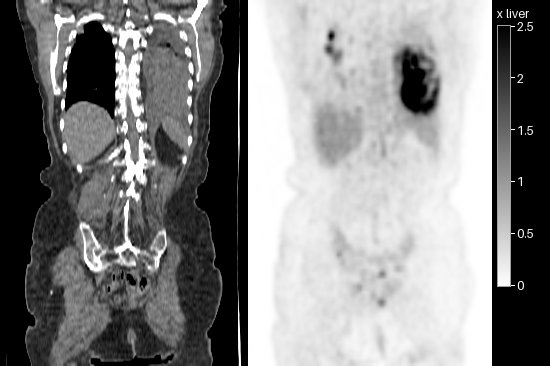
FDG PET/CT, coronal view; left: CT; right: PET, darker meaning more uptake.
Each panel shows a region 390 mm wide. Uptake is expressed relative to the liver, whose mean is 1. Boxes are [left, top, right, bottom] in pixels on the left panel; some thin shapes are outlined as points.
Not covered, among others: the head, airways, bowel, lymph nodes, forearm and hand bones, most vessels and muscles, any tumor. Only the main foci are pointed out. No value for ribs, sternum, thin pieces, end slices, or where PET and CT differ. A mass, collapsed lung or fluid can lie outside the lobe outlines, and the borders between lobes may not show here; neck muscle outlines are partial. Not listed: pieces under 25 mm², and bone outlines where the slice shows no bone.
The plane lies in the back part of the trunk.
Anatomy and uptake:
Liver: [64, 103, 113, 162]; mean uptake on this slice 0.9 times the whole liver's mean
Right lower lobe: [66, 38, 114, 115]; mean uptake 0.5 times the liver's outside the focus
Left upper lobe: outline 160,41 168,41 168,43 171,47 173,47 175,52 180,53 180,55 183,56 183,58 180,58 179,55 174,55 172,49 170,49 169,52 168,46 157,46 157,44 160,43 and [154, 38, 156, 43]
Right upper lobe: [73, 22, 108, 49]
Spleen: [161, 116, 186, 146]; mean uptake 0.8 times the liver's
Left deep back muscles: [130, 175, 168, 246] and [130, 0, 146, 27]; mean uptake 0.2 times the liver's
Right deep back muscles: [89, 185, 124, 243] and [107, 0, 125, 27]; mean uptake 0.3 times the liver's
Left gluteus maximus: [145, 241, 181, 343]; mean uptake 0.2 times the liver's
Right gluteus maximus: [53, 247, 107, 359]; mean uptake 0.3 times the liver's
Right gluteus medius: [74, 228, 82, 249]
Left ilium: [151, 228, 165, 265]; mean uptake 0.6 times the liver's
Right ilium: [80, 222, 99, 271]; mean uptake 0.6 times the liver's
Sacrum: [98, 238, 157, 268]; mean uptake 0.5 times the liver's
Left scapula: outline 198,0 206,0 206,2 195,22 200,63 197,80 196,75 199,66 196,34 193,30 193,25 189,21 179,21 179,19 190,19 193,13 196,12
Right scapula: outline 55,16 61,16 62,19 71,19 72,16 74,19 74,21 65,21 58,31 54,77 59,93 54,93 51,80 51,53 56,49 57,37 and [40, 0, 51, 2]
Vertebrae (parts of 17 levels): [123, 0, 126, 2] and [127, 9, 129, 15] and [144, 16, 146, 21] and [125, 22, 133, 30] and [113, 25, 145, 40] and [133, 38, 138, 49] and [119, 41, 125, 46] and [119, 53, 124, 68] and [129, 56, 135, 68] and [118, 69, 135, 80] and [118, 81, 135, 93] and [119, 94, 125, 105] and [129, 94, 136, 105] and [120, 106, 126, 118] and [132, 106, 139, 115] and [136, 119, 140, 130] and [122, 122, 126, 134] and [124, 138, 129, 152] and [138, 138, 143, 152] and [114, 153, 153, 180] and [122, 172, 126, 180] and [112, 175, 113, 180] and [142, 175, 146, 184] and [127, 181, 137, 199] and [119, 191, 121, 196] and [124, 200, 128, 215] and [125, 216, 126, 227] and [125, 228, 126, 237]
Right ribs: [78, 13, 102, 24] and [103, 25, 111, 30] and [70, 31, 74, 40] and [113, 38, 118, 43] and [66, 47, 69, 55] and [115, 50, 119, 58] and [63, 63, 66, 71] and [116, 63, 118, 71] and [63, 78, 66, 90] and [115, 78, 117, 87] and [116, 91, 118, 99] and [61, 100, 63, 108] and [115, 106, 118, 115] and [60, 119, 63, 130] and [117, 125, 122, 130] and [63, 144, 66, 152] and [109, 144, 121, 159] and [77, 166, 80, 171]
Left ribs: [155, 13, 175, 24] and [146, 25, 151, 33] and [180, 31, 186, 40] and [140, 38, 146, 46] and [185, 47, 190, 55] and [137, 50, 141, 62] and [189, 63, 192, 74] and [135, 66, 139, 71] and [136, 78, 138, 87] and [188, 81, 192, 90] and [137, 91, 140, 96] and [188, 97, 190, 105] and [138, 106, 143, 112] and [189, 116, 192, 124] and [141, 122, 146, 130] and [188, 135, 191, 143] and [144, 144, 151, 149] and [183, 156, 186, 162]
Increased uptake in the chest, left of the midline covers [147, 47, 190, 112] (peak above 2.5 times the liver's mean, the top of the scale). A focus of increased uptake lies in the chest, right of the midline, next to the right upper lobe, at [80, 31, 86, 40]; peak above 2.5 times the liver's mean, the top of the scale. A focus of increased uptake lies in the right lung field, in or next to the right lower lobe, at [78, 44, 84, 52]; peak uptake 1.9 times the liver's mean. Focal uptake in the right lower lobe, at [86, 53, 91, 58]: peak uptake 1.4 times the liver's mean.